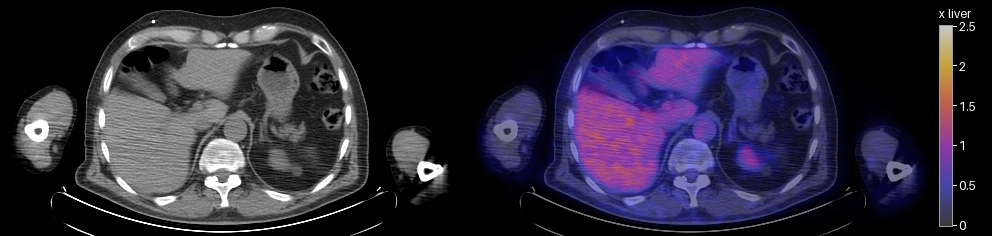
[18F]FDG PET/CT, axial slice; CT on the left, PET fused with CT on the right.
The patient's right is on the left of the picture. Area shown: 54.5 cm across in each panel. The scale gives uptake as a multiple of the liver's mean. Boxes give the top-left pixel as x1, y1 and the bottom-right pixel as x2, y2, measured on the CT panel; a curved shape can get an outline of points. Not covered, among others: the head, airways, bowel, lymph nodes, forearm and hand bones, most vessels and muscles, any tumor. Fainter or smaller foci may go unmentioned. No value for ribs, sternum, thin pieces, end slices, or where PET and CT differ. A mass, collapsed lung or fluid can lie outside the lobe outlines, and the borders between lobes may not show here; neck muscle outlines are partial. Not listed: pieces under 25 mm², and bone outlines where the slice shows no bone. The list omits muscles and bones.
The slice passes through the abdomen.
Structures:
- Left adrenal gland: x1=259 y1=126 x2=266 y2=140
- Gallbladder: x1=119 y1=72 x2=163 y2=99
- Left kidney: x1=269 y1=149 x2=287 y2=168
- Liver: x1=105 y1=88 x2=227 y2=193 and x1=169 y1=49 x2=252 y2=98 and x1=171 y1=84 x2=176 y2=92; here 1.0 times the whole liver's mean
- Pancreas: x1=282 y1=125 x2=303 y2=140
- Stomach: x1=256 y1=54 x2=299 y2=120; mean uptake 0.4 times the liver's
- Aorta: x1=223 y1=117 x2=246 y2=140; mean uptake 0.7 times the liver's
- Inferior vena cava: x1=194 y1=114 x2=212 y2=129; mean uptake 0.7 times the liver's
- Portal and splenic vein: x1=191 y1=102 x2=202 y2=110 and x1=271 y1=126 x2=282 y2=136